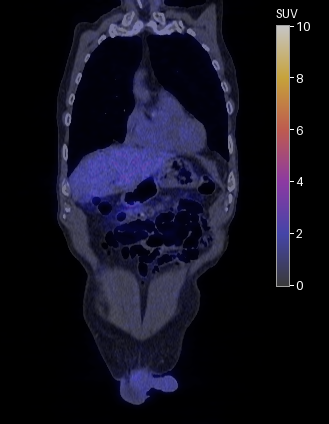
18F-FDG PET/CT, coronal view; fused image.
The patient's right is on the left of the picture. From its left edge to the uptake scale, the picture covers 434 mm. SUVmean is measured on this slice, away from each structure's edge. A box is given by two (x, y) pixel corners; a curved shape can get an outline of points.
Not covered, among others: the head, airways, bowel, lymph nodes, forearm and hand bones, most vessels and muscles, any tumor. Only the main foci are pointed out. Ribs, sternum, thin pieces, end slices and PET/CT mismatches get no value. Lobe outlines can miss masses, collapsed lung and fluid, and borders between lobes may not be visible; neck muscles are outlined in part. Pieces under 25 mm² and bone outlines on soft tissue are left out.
The plane lies in the front part of the trunk.
Gallbladder, (78, 193)-(90, 202), SUVmean about 1.7, similar to the liver. The liver is at (69, 146)-(174, 200), SUVmean about 1.8. Left lower lobe at (215, 146)-(227, 158). Right lower lobe outline (86, 135) (106, 135) (107, 137) (113, 137) (113, 140) (102, 147) (95, 147) (83, 153) (68, 173) (68, 148) (70, 144) (78, 143): SUVmean about 0.2, well below the liver. The right middle lobe is at (69, 81)-(133, 143), SUVmean about 0.2, well below the liver. Left upper lobe, (147, 34)-(226, 147), SUVmean about 0.2, well below the liver. Right upper lobe (81, 38)-(141, 100): SUVmean about 0.2, well below the liver. Stomach, (121, 158)-(196, 205), SUVmean about 0.7, well below the liver. Myocardium, (168, 114)-(207, 151), SUVmean about 0.9, below the liver. Right atrium (124, 105)-(146, 143): SUVmean about 1.1, below the liver. Left ventricle, (178, 122)-(202, 147), SUVmean about 1.1, below the liver. Right ventricle, (139, 99)-(185, 151), SUVmean about 1.3, below the liver. Aorta: (133, 71)-(148, 102). Pulmonary artery at (157, 90)-(177, 102). The left clavicle is at (153, 13)-(164, 25), SUVmean about 0.6. Right clavicle at (121, 11)-(133, 25). Sternum at (127, 21)-(142, 35) and (148, 21)-(163, 35). The right ribs are at (98, 36)-(105, 44) and (84, 54)-(89, 61) and (76, 73)-(80, 83) and (69, 94)-(74, 104) and (65, 114)-(70, 125) and (63, 144)-(66, 158) and (62, 178)-(67, 185). Left ribs at (187, 30)-(194, 37) and (201, 45)-(208, 50) and (212, 60)-(219, 70) and (222, 83)-(226, 91) and (226, 101)-(231, 113) and (228, 135)-(232, 151) and (228, 171)-(233, 181).